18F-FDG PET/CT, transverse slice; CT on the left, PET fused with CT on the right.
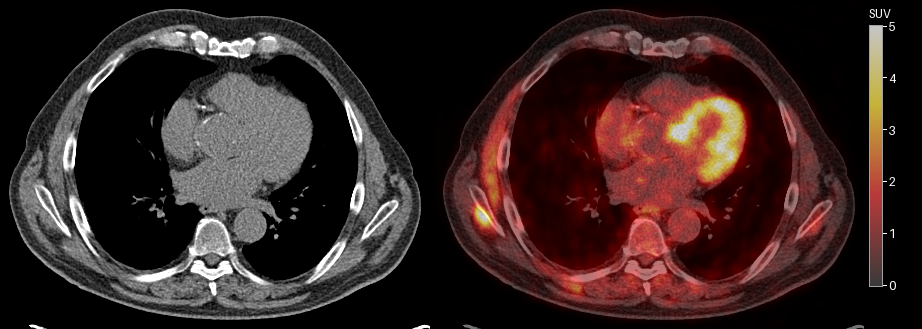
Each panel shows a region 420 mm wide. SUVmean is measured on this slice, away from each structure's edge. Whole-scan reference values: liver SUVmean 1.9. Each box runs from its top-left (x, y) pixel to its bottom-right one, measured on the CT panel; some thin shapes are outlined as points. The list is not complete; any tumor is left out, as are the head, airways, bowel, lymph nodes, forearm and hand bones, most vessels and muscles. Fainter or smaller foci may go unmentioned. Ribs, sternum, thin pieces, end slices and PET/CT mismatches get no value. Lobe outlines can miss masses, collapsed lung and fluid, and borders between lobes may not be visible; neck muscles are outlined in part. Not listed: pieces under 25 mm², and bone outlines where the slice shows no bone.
Thoracic level.
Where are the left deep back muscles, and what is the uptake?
At (219, 278) to (262, 300); SUVmean 1.3.
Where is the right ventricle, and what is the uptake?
At (207, 74) to (277, 123); SUVmean 1.1, below the liver.
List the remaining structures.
Right scapula: outline (37, 186) (42, 186) (49, 192) (68, 233) (61, 229) (40, 202) (35, 190)
Left atrium: (183, 153) to (263, 206); SUVmean 1.3, below the liver
Myocardium: outline (275, 94) (297, 97) (305, 102) (311, 111) (314, 129) (311, 146) (297, 169) (280, 180) (267, 180) (264, 173) (280, 167) (298, 146) (301, 138) (299, 116) (283, 104) (269, 114) (255, 133) (247, 133) (241, 129) (241, 124); SUVmean 3.9, well above the liver
Right ribs: outline (116, 59) (117, 61) (111, 72) (89, 92) (87, 87) (90, 80) (106, 67) (106, 63) and (64, 139) to (75, 170) and outline (73, 197) (80, 205) (89, 227) (89, 232) (86, 234) (88, 243) (98, 255) (93, 253) (76, 226) (70, 207) and outline (190, 250) (192, 257) (184, 269) (161, 279) (142, 280) (139, 278) (166, 271) (184, 263) (189, 257)
Right atrium: (161, 99) to (197, 158); SUVmean 1.7, similar to the liver
Vertebrae (parts of two levels): (193, 219) to (232, 255) and (190, 264) to (232, 278) and (208, 282) to (215, 294); SUVmean 1.7
Left lower lobe: (243, 184) to (352, 278); SUVmean 0.6, well below the liver
Left ventricle: (235, 105) to (300, 172); SUVmean 2.8, above the liver
Left ribs: (346, 101) to (362, 144) and (350, 184) to (363, 213) and outline (340, 242) (343, 242) (342, 250) (331, 266) (319, 277) (306, 283) (315, 273) (320, 262) and (232, 254) to (267, 285)
Right lower lobe: (75, 161) to (202, 269); SUVmean 0.6, well below the liver
Right middle lobe: (75, 50) to (214, 178); SUVmean 0.4, well below the liver
Right deep back muscles: (159, 276) to (206, 298); SUVmean 1.3
Sternum: (208, 40) to (238, 56)
Left upper lobe: (256, 57) to (357, 187); SUVmean 0.4, well below the liver
Left scapula: outline (394, 200) (397, 204) (393, 211) (362, 238) (366, 227) (377, 211) (384, 204); SUVmean 1.2
Aorta: (196, 114) to (237, 155) and (233, 208) to (266, 243); SUVmean 1.4, below the liver
There is a focus of increased uptake in the chest, right of the midline, next to the right scapula (peak above SUV 5, the top of the scale), at (41, 207) to (55, 226). A focus of increased uptake lies in the chest, right of the midline, at (55, 175) to (58, 183); peak SUV 2.9 in this picture.